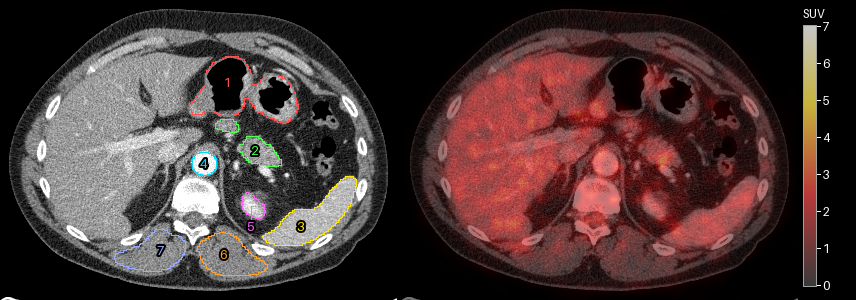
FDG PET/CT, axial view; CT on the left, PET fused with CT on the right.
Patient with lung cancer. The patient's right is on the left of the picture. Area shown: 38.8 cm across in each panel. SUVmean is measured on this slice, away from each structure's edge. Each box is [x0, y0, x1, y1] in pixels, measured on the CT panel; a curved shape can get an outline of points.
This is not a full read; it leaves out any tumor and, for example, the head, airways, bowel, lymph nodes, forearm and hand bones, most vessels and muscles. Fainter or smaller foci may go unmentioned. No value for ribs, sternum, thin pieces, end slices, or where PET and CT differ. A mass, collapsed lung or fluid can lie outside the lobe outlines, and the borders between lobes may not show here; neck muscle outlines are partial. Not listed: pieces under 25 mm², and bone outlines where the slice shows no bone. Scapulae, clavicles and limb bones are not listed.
Abdominal level.
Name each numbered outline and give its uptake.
1: stomach, SUVmean about 0.4
2: pancreas, SUVmean about 2.3
3: spleen, SUVmean about 1.9
4: aorta, SUVmean about 2.0
5: left kidney
6: left deep back muscles, SUVmean about 0.8
7: right deep back muscles, SUVmean about 0.9
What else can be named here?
Left adrenal gland: [231, 172, 239, 177]
Right adrenal gland: [155, 163, 171, 185]
Liver: [45, 52, 208, 239]; SUVmean about 2.1
Inferior vena cava: [157, 143, 187, 162]; SUVmean about 1.9
Portal and splenic vein: outline 155,127 179,132 164,142 129,152 130,166 126,165 122,152 109,152 108,144 128,136 150,133 and [257, 166, 271, 177]; SUVmean about 1.5
Vertebra: [172, 183, 218, 214] and [175, 224, 208, 243]
Right ribs: [46, 96, 59, 117] and [37, 141, 45, 158] and [40, 178, 48, 197] and [66, 226, 87, 240] and [122, 235, 141, 245]
Left ribs: [342, 95, 356, 115] and [359, 138, 365, 154] and [357, 179, 365, 198] and [311, 233, 331, 248] and [252, 244, 273, 254]